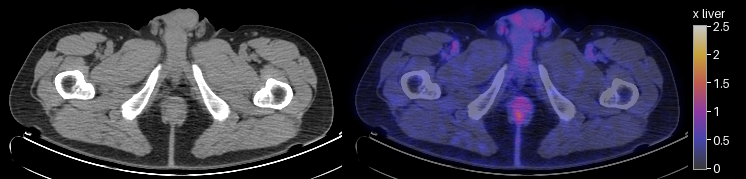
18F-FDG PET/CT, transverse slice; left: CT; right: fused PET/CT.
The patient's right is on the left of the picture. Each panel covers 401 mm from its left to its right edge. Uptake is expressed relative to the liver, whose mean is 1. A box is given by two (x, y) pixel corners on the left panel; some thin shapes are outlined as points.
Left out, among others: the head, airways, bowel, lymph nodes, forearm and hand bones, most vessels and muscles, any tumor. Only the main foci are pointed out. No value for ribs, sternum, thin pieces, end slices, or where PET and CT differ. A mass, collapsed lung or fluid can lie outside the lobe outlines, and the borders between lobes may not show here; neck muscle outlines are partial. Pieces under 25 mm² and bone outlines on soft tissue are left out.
Pelvic level.
Left gluteus maximus (195, 116)-(296, 156): mean uptake 0.3 times the liver's. Right gluteus maximus, (52, 107)-(148, 152), mean uptake 0.3 times the liver's. Left inferior pubic (ischiopubic) ramus and ischium outline (194, 64) (210, 90) (227, 105) (228, 113) (223, 120) (216, 119) (208, 109) (193, 75): mean uptake 0.2 times the liver's. The right inferior pubic (ischiopubic) ramus and ischium are at outline (159, 65) (158, 75) (145, 104) (133, 118) (125, 118) (122, 105) (145, 86) (151, 73), mean uptake 0.2 times the liver's. Left femur (254, 78)-(292, 109): mean uptake 0.2 times the liver's. Right femur, (55, 70)-(93, 99), mean uptake 0.3 times the liver's.